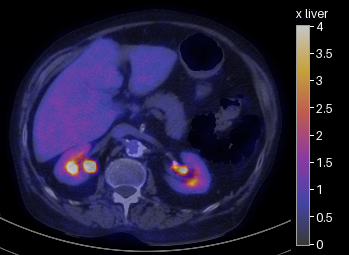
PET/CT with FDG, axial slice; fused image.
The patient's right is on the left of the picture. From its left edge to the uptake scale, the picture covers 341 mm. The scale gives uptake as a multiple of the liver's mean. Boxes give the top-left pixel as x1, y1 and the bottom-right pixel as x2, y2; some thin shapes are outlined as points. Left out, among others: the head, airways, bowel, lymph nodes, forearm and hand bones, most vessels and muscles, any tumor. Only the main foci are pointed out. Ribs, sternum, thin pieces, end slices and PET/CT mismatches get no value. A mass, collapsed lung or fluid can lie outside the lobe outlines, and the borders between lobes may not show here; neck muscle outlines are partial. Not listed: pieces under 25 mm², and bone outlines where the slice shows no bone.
The slice passes through the abdomen.
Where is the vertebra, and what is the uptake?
At x1=106 y1=159 x2=145 y2=222; about 0.5 x liver.
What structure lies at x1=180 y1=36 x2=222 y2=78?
Stomach with its contents, about 0.2 x liver.
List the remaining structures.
Right ribs: x1=23 y1=126 x2=25 y2=145 and x1=45 y1=187 x2=55 y2=197 and x1=69 y1=201 x2=78 y2=204
Left psoas muscle: x1=148 y1=179 x2=153 y2=192
Aorta: x1=125 y1=139 x2=143 y2=155; about 0.8 x liver
Portal or splenic vein: x1=103 y1=93 x2=117 y2=108 and x1=153 y1=110 x2=164 y2=119
Right kidney: x1=53 y1=143 x2=89 y2=184; about 1.5 x liver
IVC: x1=109 y1=123 x2=130 y2=137
Left paraspinal muscles: x1=130 y1=205 x2=180 y2=229; about 0.3 x liver
Pancreas: x1=145 y1=93 x2=187 y2=138; about 0.5 x liver
Liver: x1=33 y1=39 x2=176 y2=161; mean uptake on this slice 1.0 times the whole liver's mean
Left rib: x1=203 y1=203 x2=218 y2=211
Left kidney: x1=165 y1=152 x2=210 y2=193; about 1.4 x liver
Right adrenal: x1=95 y1=135 x2=108 y2=154
Right paraspinal muscles: x1=69 y1=206 x2=121 y2=226; about 0.4 x liver
Right psoas muscle: x1=97 y1=178 x2=104 y2=191
Increased uptake in or close to the left kidney lies at x1=171 y1=164 x2=188 y2=175 and x1=186 y1=171 x2=198 y2=186; highest among them: peak above the display maximum of 4 x liver. On PET there is increased uptake at x1=64 y1=153 x2=96 y2=175, in or next to the right kidney (peak above the display maximum of 4 x liver).